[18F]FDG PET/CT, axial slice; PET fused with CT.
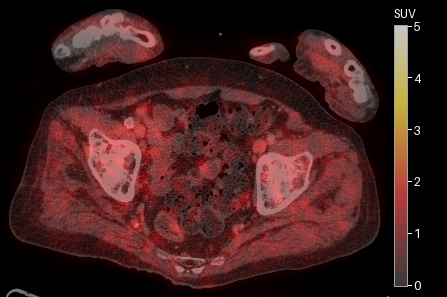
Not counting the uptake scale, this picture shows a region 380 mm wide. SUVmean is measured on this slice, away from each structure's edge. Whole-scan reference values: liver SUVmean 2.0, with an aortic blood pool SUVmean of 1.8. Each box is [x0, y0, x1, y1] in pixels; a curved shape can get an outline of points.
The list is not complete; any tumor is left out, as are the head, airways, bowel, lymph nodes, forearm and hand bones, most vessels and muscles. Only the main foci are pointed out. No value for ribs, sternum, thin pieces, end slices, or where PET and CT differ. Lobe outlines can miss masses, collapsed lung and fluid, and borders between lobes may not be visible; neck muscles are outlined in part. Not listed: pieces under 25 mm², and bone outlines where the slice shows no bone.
Pelvic level.
Structures:
- Left external iliac or femoral artery: [267, 133, 275, 143]
- Right external iliac or femoral artery: [124, 116, 134, 128]
- Left external iliac or femoral vein: [253, 138, 266, 154]
- Right external iliac or femoral vein: [133, 124, 145, 137]
- Left gluteus maximus: [232, 224, 348, 266]; SUVmean 1.0
- Right gluteus maximus: outline 49,181 101,218 137,233 152,247 155,259 144,259 86,232 50,226 42,217 42,196; SUVmean 1.0
- Left gluteus medius: [292, 167, 358, 225]; SUVmean 1.0
- Right gluteus medius: [47, 135, 75, 189]; SUVmean 1.0
- Left gluteus minimus: outline 330,161 337,161 342,167 334,182 308,205 289,212 296,199 312,185; SUVmean 1.1
- Right gluteus minimus: outline 65,133 74,138 84,162 100,187 100,192 85,180 64,145
- Left iliopsoas: [273, 133, 335, 154]; SUVmean 1.0
- Right iliopsoas: [73, 110, 129, 138]; SUVmean 1.2
- Left ilium and acetabulum: [256, 152, 312, 214]; SUVmean 1.1
- Right hip bone: [89, 129, 140, 202]; SUVmean 1.1
- Sacrum: [158, 250, 205, 272] and [210, 256, 223, 265]; SUVmean 0.8